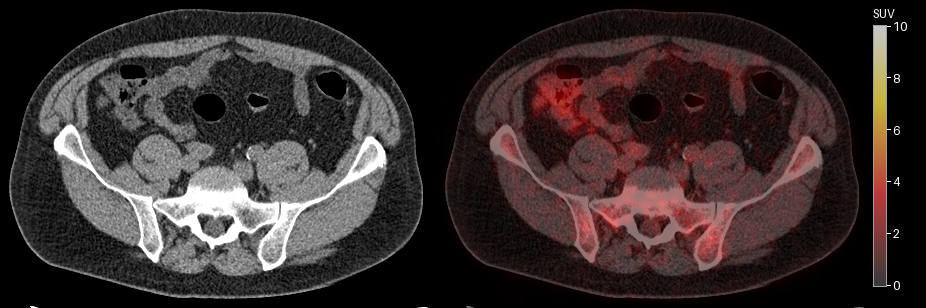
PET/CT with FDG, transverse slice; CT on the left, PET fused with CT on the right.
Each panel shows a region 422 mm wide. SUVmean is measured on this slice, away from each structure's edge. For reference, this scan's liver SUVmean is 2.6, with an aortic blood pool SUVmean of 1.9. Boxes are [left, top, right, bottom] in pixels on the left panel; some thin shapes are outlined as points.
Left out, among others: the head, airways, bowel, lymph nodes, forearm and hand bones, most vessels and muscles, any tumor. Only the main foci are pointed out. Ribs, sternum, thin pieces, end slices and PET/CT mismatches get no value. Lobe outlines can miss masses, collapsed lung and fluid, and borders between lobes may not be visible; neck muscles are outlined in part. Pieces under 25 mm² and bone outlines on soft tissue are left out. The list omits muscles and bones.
The slice passes through the pelvis.
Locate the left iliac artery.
At [246, 145, 264, 159].
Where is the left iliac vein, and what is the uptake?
At [234, 160, 253, 181]; SUVmean 1.1, below the liver.
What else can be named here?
Right iliac vein: [182, 155, 197, 171]; SUVmean 1.6, below the liver
Right iliac artery: [186, 142, 211, 158]; SUVmean 2.3, similar to the liver